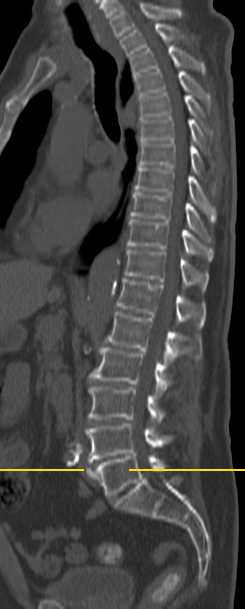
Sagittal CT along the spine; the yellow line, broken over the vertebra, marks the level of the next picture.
Level: L5.
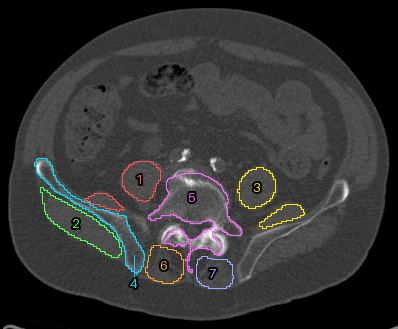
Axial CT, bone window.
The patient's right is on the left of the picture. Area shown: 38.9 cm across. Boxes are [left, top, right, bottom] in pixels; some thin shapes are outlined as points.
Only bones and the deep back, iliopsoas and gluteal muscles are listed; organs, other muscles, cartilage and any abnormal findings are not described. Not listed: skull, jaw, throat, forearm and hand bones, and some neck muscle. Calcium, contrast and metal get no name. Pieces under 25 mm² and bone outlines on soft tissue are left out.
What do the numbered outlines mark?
1: right psoas and iliacus
2: right gluteus medius
3: left psoas and iliacus
4: right ilium
5: L5 vertebra
6: right deep back muscles
7: left deep back muscles
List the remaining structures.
Left ilium: outline 339,178 346,179 349,185 346,198 309,223 271,241 256,259 250,277 237,280 236,267 244,257 251,236 312,215 327,200 334,181
Sacrum: [134, 216, 149, 232]
Left gluteus medius: outline 334,207 341,207 343,215 326,241 270,268 259,268 259,261 271,245 306,229